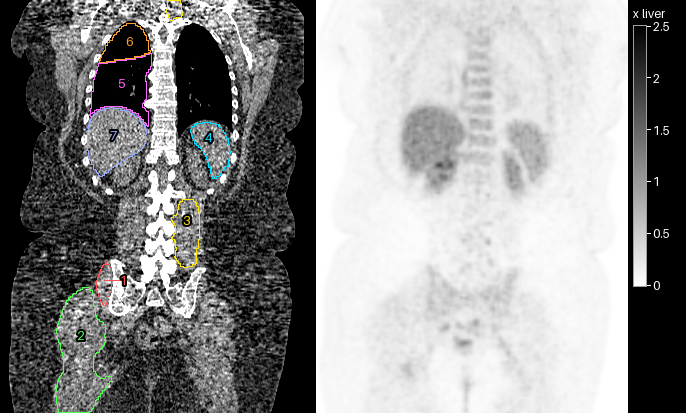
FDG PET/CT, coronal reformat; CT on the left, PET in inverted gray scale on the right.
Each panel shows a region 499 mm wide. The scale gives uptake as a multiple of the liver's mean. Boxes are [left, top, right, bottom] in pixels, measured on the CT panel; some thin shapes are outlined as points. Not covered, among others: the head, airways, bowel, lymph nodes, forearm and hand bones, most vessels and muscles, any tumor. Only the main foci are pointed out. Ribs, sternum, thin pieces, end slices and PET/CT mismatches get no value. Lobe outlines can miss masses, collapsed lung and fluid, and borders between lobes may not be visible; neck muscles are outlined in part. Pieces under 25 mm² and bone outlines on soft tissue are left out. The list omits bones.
The plane lies in the back part of the trunk.
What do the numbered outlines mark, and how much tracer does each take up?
1: right gluteus medius, mean uptake 0.2 times the liver's
2: right gluteus maximus, mean uptake 0.2 times the liver's
3: left deep back muscles, mean uptake 0.2 times the liver's
4: spleen, mean uptake 0.8 times the liver's
5: right lower lobe, mean uptake 0.3 times the liver's
6: right upper lobe, mean uptake 0.2 times the liver's
7: liver, mean uptake on this slice 1.0 times the whole liver's mean
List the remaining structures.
Left kidney: [186, 148, 207, 188]; mean uptake 0.9 times the liver's
Right kidney: [112, 157, 139, 186]; mean uptake 1.1 times the liver's
Left lower lobe: [175, 47, 231, 137]; mean uptake 0.3 times the liver's
Left upper lobe: [178, 25, 228, 72]; mean uptake 0.2 times the liver's
Right deep back muscles: [120, 201, 152, 266] and [141, 0, 159, 20]; mean uptake 0.2 times the liver's
Left gluteus maximus: [188, 293, 234, 412]; mean uptake 0.2 times the liver's
Left gluteus medius: [199, 277, 209, 295]; mean uptake 0.2 times the liver's